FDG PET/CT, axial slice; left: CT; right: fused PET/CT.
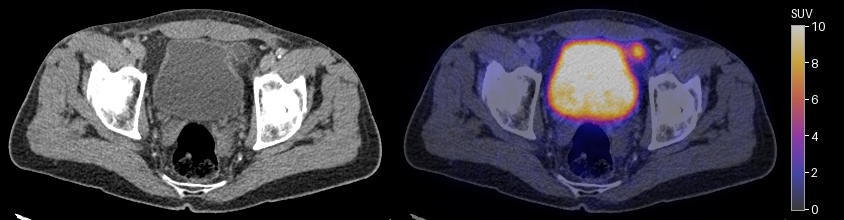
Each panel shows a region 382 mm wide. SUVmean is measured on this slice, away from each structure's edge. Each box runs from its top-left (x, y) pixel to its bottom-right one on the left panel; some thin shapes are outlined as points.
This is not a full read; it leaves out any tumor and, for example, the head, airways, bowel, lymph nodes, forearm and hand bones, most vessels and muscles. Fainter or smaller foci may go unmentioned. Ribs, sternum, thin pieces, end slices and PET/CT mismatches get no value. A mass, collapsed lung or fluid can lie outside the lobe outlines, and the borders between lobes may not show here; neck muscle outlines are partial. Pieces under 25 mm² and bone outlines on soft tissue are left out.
Pelvis.
On this slice:
Urinary bladder: (154, 41) to (243, 116); peak over SUV 10, where the scale ends
Left external iliac or femoral artery: (276, 48) to (284, 58)
Right external iliac or femoral artery: (122, 39) to (130, 47)
Left external iliac or femoral vein: (260, 53) to (275, 70)
Right external iliac or femoral vein: (130, 42) to (144, 58)
Left gluteus maximus: outline (351, 137) (356, 137) (356, 149) (349, 160) (297, 170) (241, 195) (216, 196) (220, 188) (229, 185) (251, 165) (299, 148) (338, 144); SUVmean about 0.5
Right gluteus maximus: outline (39, 119) (56, 133) (109, 142) (130, 151) (166, 185) (166, 192) (140, 189) (99, 164) (40, 153) (33, 144) (33, 131); SUVmean about 0.5
Left gluteus medius: (310, 85) to (355, 144); SUVmean about 0.5
Right gluteus medius: (37, 68) to (78, 135); SUVmean about 0.5
Left gluteus minimus: outline (325, 77) (335, 80) (329, 112) (309, 133) (297, 138) (302, 122) (321, 95); SUVmean about 0.5
Right gluteus minimus: outline (68, 62) (75, 65) (76, 87) (95, 111) (99, 124) (88, 121) (68, 103) (65, 89); SUVmean about 0.5
Left iliopsoas: (274, 50) to (326, 76); SUVmean about 0.8
Right iliopsoas: (80, 34) to (132, 67); SUVmean about 0.9
Left ilium and acetabulum: (253, 73) to (306, 149); SUVmean about 0.6
Right ilium and acetabulum: (87, 60) to (146, 138); SUVmean about 0.6
Sacrum: outline (164, 176) (180, 184) (224, 183) (206, 192) (204, 190) (196, 192) (184, 190) (179, 193) (172, 184) (164, 180)